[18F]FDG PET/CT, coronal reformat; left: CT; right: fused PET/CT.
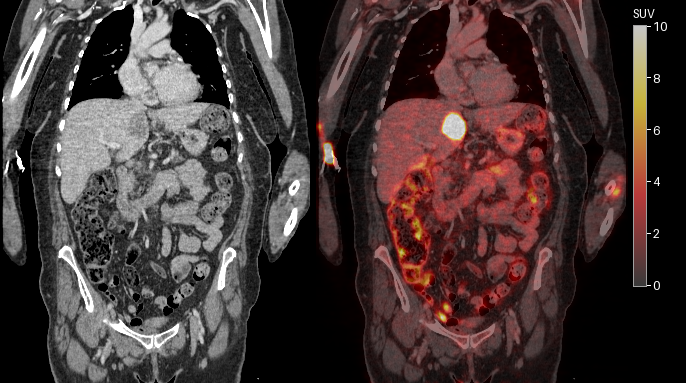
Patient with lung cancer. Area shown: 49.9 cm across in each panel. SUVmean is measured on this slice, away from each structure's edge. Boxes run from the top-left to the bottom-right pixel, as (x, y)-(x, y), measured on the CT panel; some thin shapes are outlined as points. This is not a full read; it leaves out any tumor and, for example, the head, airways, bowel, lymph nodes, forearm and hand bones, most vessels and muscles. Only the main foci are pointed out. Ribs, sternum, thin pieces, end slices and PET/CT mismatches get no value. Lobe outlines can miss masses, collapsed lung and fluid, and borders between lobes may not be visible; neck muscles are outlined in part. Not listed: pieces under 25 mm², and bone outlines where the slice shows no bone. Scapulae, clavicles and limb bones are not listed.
The plane lies in the middle of the trunk.
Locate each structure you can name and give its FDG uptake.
Structures:
- Liver: (60, 98)-(207, 203); SUVmean about 1.9 away from the foci
- Left lower lobe: (223, 104)-(228, 107)
- Right lower lobe: (82, 89)-(120, 99)
- Right middle lobe: (69, 57)-(125, 105); SUVmean about 0.5
- Left upper lobe: (171, 9)-(228, 105); SUVmean about 0.5
- Right upper lobe: (82, 6)-(132, 62); SUVmean about 0.4
- Pancreas: (127, 170)-(138, 195) and (171, 151)-(182, 163)
- Stomach: (171, 124)-(207, 155); SUVmean about 3.1; within 1 cm of its outline or inside it: peak SUV 4.7 in this picture
- Myocardium: outline (171, 61) (181, 61) (189, 65) (199, 82) (199, 90) (196, 96) (181, 105) (166, 105) (157, 98) (157, 92) (168, 100) (178, 100) (187, 96) (192, 90) (190, 76) (181, 68) (168, 66); SUVmean about 1.2
- Left atrium: (153, 67)-(166, 90)
- Right atrium: (118, 59)-(149, 99); SUVmean about 1.3
- Left ventricle: (158, 67)-(191, 99); SUVmean about 1.4
- Aorta: (138, 22)-(170, 56); SUVmean about 1.6
- Left iliac or femoral artery: (193, 309)-(203, 331)
- Right iliac or femoral artery: (107, 304)-(111, 309)
- Left iliac or femoral vein: (190, 315)-(196, 336)
- Right iliac or femoral vein: (110, 309)-(114, 318)
- Inferior vena cava: (129, 98)-(143, 107)
- Portal and splenic vein: (98, 138)-(120, 148) and (162, 157)-(168, 163)
- Pulmonary artery: (148, 40)-(168, 56); SUVmean about 1.4
- Right gluteus medius: (57, 272)-(69, 312); SUVmean about 0.7
- Left gluteus minimus: (225, 272)-(231, 286)
- Right gluteus minimus: (68, 266)-(79, 314); SUVmean about 0.7
- Left iliopsoas: (204, 268)-(220, 330); SUVmean about 0.7
- Right iliopsoas: outline (83, 277) (95, 289) (105, 304) (106, 313) (98, 318) (94, 312) (93, 299) and (80, 331)-(98, 346); SUVmean about 0.7
- Left hip bone: (218, 247)-(234, 288) and (155, 324)-(178, 348); SUVmean about 1.6
- Right hip bone: outline (65, 245) (71, 250) (76, 269) (91, 298) (91, 311) (86, 308) (76, 272) (67, 260) (62, 256) (58, 256) (60, 249) and outline (120, 321) (134, 332) (152, 336) (150, 348) (146, 348) (139, 340) (118, 331) (110, 325) (117, 324); SUVmean about 1.5
- Right ribs: (113, 5)-(123, 10) and (96, 19)-(101, 21) and (85, 37)-(89, 41) and (79, 50)-(82, 56) and (74, 65)-(78, 71) and (69, 81)-(73, 90) and (65, 98)-(68, 108) and (60, 119)-(64, 130) and (57, 143)-(60, 151) and (55, 166)-(60, 175)
- Left ribs: (186, 12)-(198, 17) and (206, 24)-(210, 32) and (216, 48)-(220, 55) and (221, 65)-(225, 71) and (226, 80)-(229, 86) and (229, 93)-(231, 101) and (232, 112)-(237, 121) and (238, 132)-(241, 141) and (238, 153)-(241, 161)
Focal uptake at the level of the abdomen, 21 cm right of the midline, at (6, 142)-(17, 163): peak over SUV 10, where the scale ends. There is a focus of increased uptake in the liver (peak over SUV 10, where the scale ends), at (124, 111)-(150, 144). There is a focus of increased uptake at the level of the abdomen, 25 cm left of the midline (peak SUV 7.0 in this picture), at (296, 187)-(303, 195). A focus of increased uptake lies at the level of the lower chest or upper abdomen, 23 cm right of the midline, at (1, 123)-(4, 131); peak SUV 6.0 in this picture. A focus of increased uptake lies at the edge of the liver, at (95, 155)-(115, 178); peak SUV 5.6 in this picture.
Further areas of uptake in the abdomen or pelvis: (87, 263)-(115, 286), (85, 177)-(101, 215), (96, 217)-(107, 240), (211, 187)-(220, 203), (172, 164)-(189, 173) and (81, 246)-(90, 261); brightest of these: peak SUV 8.5 in this picture.